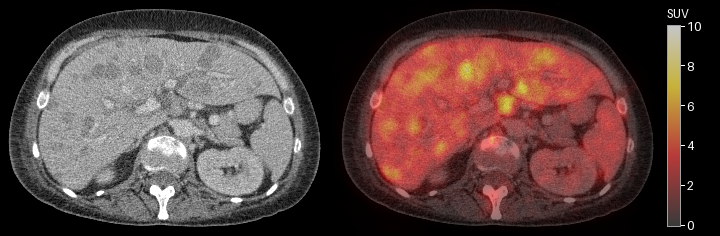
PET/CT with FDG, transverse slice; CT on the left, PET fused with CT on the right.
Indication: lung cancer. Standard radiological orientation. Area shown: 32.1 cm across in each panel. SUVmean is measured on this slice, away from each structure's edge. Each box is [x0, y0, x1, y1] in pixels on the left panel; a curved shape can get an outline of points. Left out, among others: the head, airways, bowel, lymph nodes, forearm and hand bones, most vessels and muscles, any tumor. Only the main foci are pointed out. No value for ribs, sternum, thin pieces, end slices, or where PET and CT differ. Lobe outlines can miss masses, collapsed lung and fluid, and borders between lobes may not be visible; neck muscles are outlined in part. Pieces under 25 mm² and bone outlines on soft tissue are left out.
The slice passes through the abdomen.
| Structure | Location | Uptake |
|---|---|---|
| left adrenal gland | [206, 128, 217, 141] | - |
| right adrenal gland | [129, 138, 142, 151] | - |
| left kidney | [196, 147, 263, 195] | SUVmean about 2.0, below the liver |
| right kidney | [96, 169, 114, 183] | - |
| liver | [38, 38, 269, 189] | SUVmean about 3.3 |
| pancreas | [213, 115, 242, 144] | SUVmean about 1.5, below the liver |
| spleen | [250, 101, 292, 180] | SUVmean about 2.8, below the liver |
| stomach | [233, 98, 260, 123] | SUVmean about 2.1, below the liver |
| aorta | [173, 119, 194, 137] | SUVmean about 2.0, below the liver |
| inferior vena cava | [136, 121, 160, 137] | - |
| portal and splenic vein | [135, 96, 160, 114] and [209, 115, 218, 124] and [166, 79, 175, 87] | - |
| left deep back muscles | [170, 192, 223, 218] | SUVmean about 0.8 |
| right deep back muscles | [99, 192, 155, 218] | SUVmean about 0.7 |
| left psoas | [189, 164, 192, 175] | - |
| right psoas | [133, 164, 138, 177] | - |
| vertebrae (parts of two levels) | [148, 137, 186, 157] and [150, 186, 173, 219] | - |
| right ribs | [38, 92, 48, 107] and [33, 144, 38, 157] and [62, 189, 75, 197] | - |
| left ribs | [284, 98, 292, 112] and [295, 139, 300, 151] and [267, 184, 277, 194] and [232, 198, 242, 201] | - |
There is also increased uptake at [125, 56, 155, 82], [74, 65, 110, 92], [165, 95, 181, 113], [183, 78, 197, 99], [199, 82, 209, 99] and [91, 47, 100, 54] (highest among them: peak SUV 8.1 in this picture).